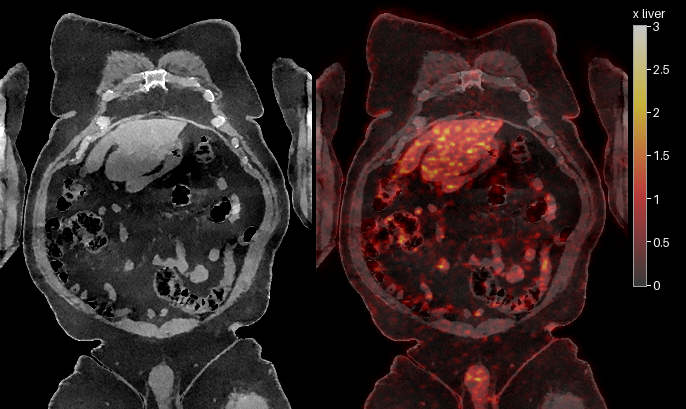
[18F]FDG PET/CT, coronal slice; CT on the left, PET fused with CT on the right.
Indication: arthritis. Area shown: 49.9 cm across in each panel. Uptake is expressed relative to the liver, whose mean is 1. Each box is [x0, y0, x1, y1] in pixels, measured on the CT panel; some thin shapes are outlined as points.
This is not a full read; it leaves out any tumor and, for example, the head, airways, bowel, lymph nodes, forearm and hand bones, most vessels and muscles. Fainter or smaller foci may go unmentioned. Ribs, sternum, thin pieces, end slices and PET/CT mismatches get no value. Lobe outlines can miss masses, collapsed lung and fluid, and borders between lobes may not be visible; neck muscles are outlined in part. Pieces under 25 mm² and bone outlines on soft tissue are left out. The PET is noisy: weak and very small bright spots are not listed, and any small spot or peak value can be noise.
The plane lies in the front part of the trunk.
The liver is at [75, 118, 186, 183], mean uptake on this slice 1.1 times the whole liver's mean. Stomach with its contents [163, 136, 183, 170] and [124, 174, 153, 192]: about 0.9 x liver; in or next to it: up to 2.2 x liver. The sternum is at [144, 69, 165, 89].